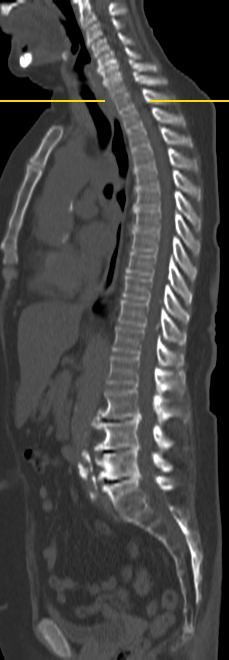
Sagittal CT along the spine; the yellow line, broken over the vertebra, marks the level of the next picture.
The slice is at T1.
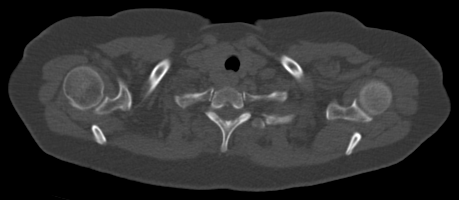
Transverse CT slice, bone window.
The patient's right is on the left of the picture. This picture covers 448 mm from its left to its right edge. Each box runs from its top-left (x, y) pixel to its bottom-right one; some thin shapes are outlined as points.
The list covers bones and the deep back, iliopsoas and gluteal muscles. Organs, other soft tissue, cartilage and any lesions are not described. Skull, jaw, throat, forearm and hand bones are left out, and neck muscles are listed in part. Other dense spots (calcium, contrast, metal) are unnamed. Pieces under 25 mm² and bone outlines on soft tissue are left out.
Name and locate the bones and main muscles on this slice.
T1 vertebra at outline (227, 87) (240, 93) (243, 107) (238, 109) (229, 104) (216, 107) (212, 112) (223, 120) (234, 120) (249, 113) (249, 118) (231, 131) (223, 152) (223, 131) (206, 115) (206, 111) (210, 109) (215, 91). The part of T2 is at (252, 119) to (263, 127). Left 1st rib: (244, 92) to (286, 101). Left 2nd rib at (263, 114) to (291, 123). Right 1st rib: (175, 90) to (212, 107). The left clavicle is at (279, 55) to (303, 82). Right clavicle at (147, 58) to (170, 94). The left humerus is at (356, 80) to (391, 116). The right humerus is at (63, 66) to (104, 112). Left scapula at (326, 99) to (374, 124) and (346, 129) to (361, 154). The right scapula is at (91, 80) to (131, 115) and (91, 124) to (105, 143). Left deep back muscles at (232, 125) to (260, 150). The right deep back muscles are at (193, 120) to (220, 146).